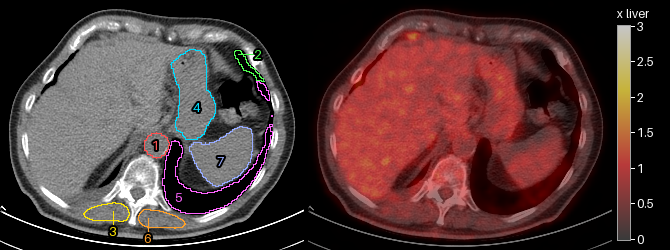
18F-FDG PET/CT, axial view; left: CT; right: fused PET/CT.
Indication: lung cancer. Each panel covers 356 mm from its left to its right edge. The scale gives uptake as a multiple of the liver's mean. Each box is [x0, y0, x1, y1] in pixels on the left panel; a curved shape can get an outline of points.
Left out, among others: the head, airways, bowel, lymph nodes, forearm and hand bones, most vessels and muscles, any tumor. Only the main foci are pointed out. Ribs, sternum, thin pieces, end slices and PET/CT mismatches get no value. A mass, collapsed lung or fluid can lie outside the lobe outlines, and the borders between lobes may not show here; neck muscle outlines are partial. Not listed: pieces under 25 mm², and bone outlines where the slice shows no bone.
Lower chest and upper abdomen.
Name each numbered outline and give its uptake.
1: aorta, mean uptake 0.7 times the liver's
2: left upper lobe
3: right deep back muscles, mean uptake 0.6 times the liver's
4: stomach, mean uptake 0.9 times the liver's
5: left lower lobe, mean uptake 0.3 times the liver's
6: left deep back muscles, mean uptake 0.4 times the liver's
7: spleen, mean uptake 0.7 times the liver's
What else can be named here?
Liver: [29, 38, 188, 198]; here 1.0 times the whole liver's mean
Right lower lobe: [107, 167, 119, 180]
Inferior vena cava: [133, 122, 142, 127]
Vertebrae (parts of two levels): [119, 157, 157, 205] and [129, 203, 141, 223]; mean uptake 0.9 times the liver's
Right ribs: [43, 68, 53, 82] and [26, 95, 33, 110] and [22, 134, 27, 156] and [104, 183, 118, 200] and [41, 187, 68, 207]
Left ribs: [250, 57, 261, 68] and [271, 95, 278, 110] and [271, 131, 277, 148] and [250, 169, 264, 188] and [156, 190, 169, 210] and [195, 208, 227, 221]